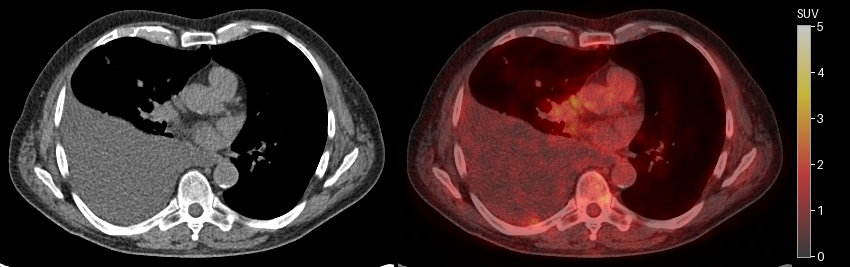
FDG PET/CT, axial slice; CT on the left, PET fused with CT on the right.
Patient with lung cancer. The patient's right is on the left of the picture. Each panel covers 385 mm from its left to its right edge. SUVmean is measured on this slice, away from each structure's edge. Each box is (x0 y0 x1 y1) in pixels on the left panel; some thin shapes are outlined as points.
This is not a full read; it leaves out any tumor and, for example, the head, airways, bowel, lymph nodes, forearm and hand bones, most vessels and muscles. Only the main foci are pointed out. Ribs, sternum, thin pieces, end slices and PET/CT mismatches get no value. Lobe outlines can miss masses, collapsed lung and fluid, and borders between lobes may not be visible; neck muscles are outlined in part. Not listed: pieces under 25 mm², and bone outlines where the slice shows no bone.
Chest.
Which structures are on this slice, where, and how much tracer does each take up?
The left lower lobe is at (224 92 326 218), SUVmean 0.5. The right lower lobe is at (72 48 154 127) and (140 122 152 131), SUVmean 0.5. The left upper lobe is at (210 34 321 144), SUVmean 0.4. The right upper lobe is at (98 38 209 102), SUVmean 0.6. Left atrium at (193 125 217 145). Aorta (182 83 214 113) and (213 160 238 187): SUVmean 1.6. The junction of the right ventricular outflow tract and the main pulmonary artery is at (207 66 237 99), SUVmean 1.4. Pulmonary artery at (153 111 168 122). Left deep back muscles (201 226 244 244): SUVmean 1.1. Right deep back muscles (147 225 189 245): SUVmean 0.9. The left scapula is at outline 355,149 357,154 352,163 331,184 326,185 327,180 335,173 344,158. Right scapula at (35 168 61 196). The sternum is at (181 32 215 45). The vertebrae (parts of three levels) are at (159 171 231 230) and (189 223 201 233) and (192 234 197 239), SUVmean 1.8. Right ribs: (95 27 135 47) and (55 89 64 125) and (56 145 67 177) and outline 73,195 102,222 121,228 152,219 174,199 177,208 148,230 110,234 96,227 82,213. The left ribs are at (259 24 265 29) and (287 38 321 76) and (327 111 334 137) and (316 152 328 177) and (215 199 238 220) and outline 302,203 303,207 294,218 281,227 253,227 245,224 253,220 264,222 277,219.